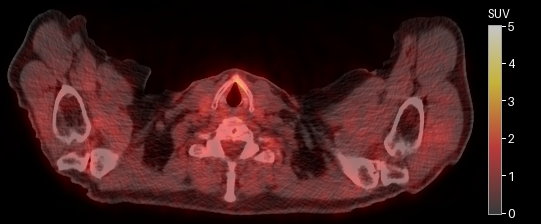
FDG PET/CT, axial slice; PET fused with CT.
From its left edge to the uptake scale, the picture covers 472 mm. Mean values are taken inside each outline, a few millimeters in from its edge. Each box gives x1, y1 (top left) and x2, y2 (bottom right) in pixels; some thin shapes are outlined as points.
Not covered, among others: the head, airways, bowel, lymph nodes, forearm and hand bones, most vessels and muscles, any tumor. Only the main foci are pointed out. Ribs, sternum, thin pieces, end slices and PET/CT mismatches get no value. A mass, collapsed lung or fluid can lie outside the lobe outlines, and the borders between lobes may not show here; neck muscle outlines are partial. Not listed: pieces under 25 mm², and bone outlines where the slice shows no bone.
The slice passes through the thoracic inlet.
[{"structure": "left deep back muscles", "location": "x1=238 y1=164 x2=268 y2=192", "uptake": "SUVmean 1.1"}, {"structure": "right deep back muscles", "location": "x1=192 y1=159 x2=221 y2=189", "uptake": "SUVmean 1.1"}, {"structure": "left clavicle", "location": "x1=339 y1=154 x2=380 y2=188", "uptake": "SUVmean 0.9"}, {"structure": "right clavicle", "location": "x1=90 y1=149 x2=117 y2=176", "uptake": "SUVmean 0.8"}, {"structure": "left humerus", "location": "x1=385 y1=95 x2=423 y2=156", "uptake": "SUVmean 0.7"}, {"structure": "right humerus", "location": "x1=53 y1=83 x2=90 y2=145", "uptake": "SUVmean 0.7"}, {"structure": "left scapula", "location": "x1=380 y1=157 x2=407 y2=184", "uptake": "SUVmean 0.8"}, {"structure": "right scapula", "location": "x1=58 y1=143 x2=90 y2=170", "uptake": "SUVmean 0.8"}, {"structure": "vertebrae (parts of three levels)", "location": "x1=225 y1=118 x2=241 y2=121 and x1=195 y1=124 x2=257 y2=157 and x1=258 y1=138 x2=271 y2=141 and x1=189 y1=144 x2=210 y2=157 and x1=255 y1=150 x2=273 y2=161 and x1=225 y1=164 x2=234 y2=200", "uptake": "SUVmean 1.6"}]